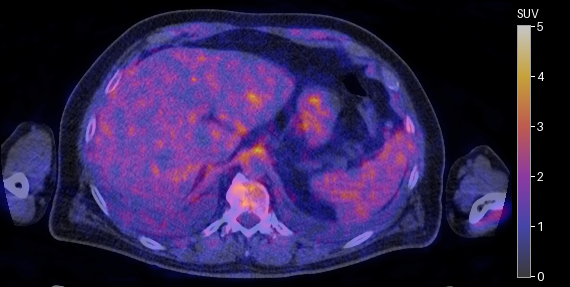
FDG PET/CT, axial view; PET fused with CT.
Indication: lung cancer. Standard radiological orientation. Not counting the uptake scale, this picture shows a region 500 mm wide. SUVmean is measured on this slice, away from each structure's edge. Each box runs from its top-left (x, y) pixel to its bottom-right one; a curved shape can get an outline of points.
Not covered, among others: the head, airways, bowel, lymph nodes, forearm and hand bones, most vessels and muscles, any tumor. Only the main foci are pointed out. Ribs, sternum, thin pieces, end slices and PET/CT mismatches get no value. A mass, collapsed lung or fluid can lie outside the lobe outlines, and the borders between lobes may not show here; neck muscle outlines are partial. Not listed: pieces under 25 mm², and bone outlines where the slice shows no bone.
The slice passes through the abdomen.
Liver (94, 47) to (293, 209): SUVmean 1.7. Spleen, (311, 136) to (407, 229), SUVmean 2.0. The stomach is at (297, 87) to (340, 143), SUVmean 2.0. The aorta is at (240, 150) to (267, 177), SUVmean 1.9. Inferior vena cava (201, 147) to (222, 163): SUVmean 1.6. Portal and splenic vein at (335, 156) to (347, 167) and (198, 105) to (208, 117). Left deep back muscles (252, 236) to (319, 263): SUVmean 1.0. Right deep back muscles, (178, 236) to (242, 260), SUVmean 0.9. The left humerus is at (469, 192) to (505, 223), SUVmean 0.6. Right humerus (4, 173) to (28, 198): SUVmean 0.6. Vertebra, (221, 173) to (271, 235), SUVmean 2.4. Right ribs at (106, 71) to (120, 92) and (86, 116) to (94, 140) and (91, 184) to (106, 214) and (203, 213) to (226, 235) and (140, 238) to (162, 247). Left ribs at (406, 116) to (413, 130) and (409, 165) to (417, 187) and (270, 215) to (293, 235) and (345, 232) to (373, 246).